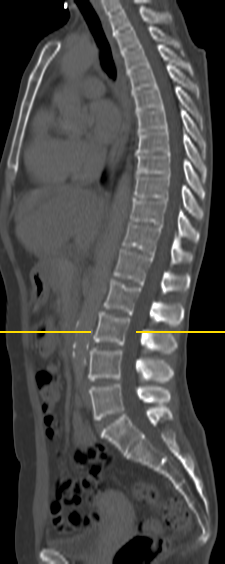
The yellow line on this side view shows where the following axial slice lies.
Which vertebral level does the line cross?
The line crosses the L3 vertebral body.
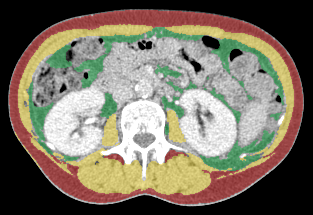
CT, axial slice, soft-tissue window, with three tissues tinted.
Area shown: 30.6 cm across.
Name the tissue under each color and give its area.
Red: subcutaneous fat, 85 cm²
Green: visceral fat, 49 cm²
Yellow: skeletal muscle, 91 cm²